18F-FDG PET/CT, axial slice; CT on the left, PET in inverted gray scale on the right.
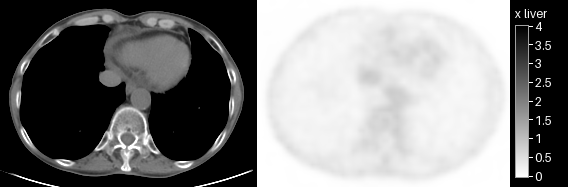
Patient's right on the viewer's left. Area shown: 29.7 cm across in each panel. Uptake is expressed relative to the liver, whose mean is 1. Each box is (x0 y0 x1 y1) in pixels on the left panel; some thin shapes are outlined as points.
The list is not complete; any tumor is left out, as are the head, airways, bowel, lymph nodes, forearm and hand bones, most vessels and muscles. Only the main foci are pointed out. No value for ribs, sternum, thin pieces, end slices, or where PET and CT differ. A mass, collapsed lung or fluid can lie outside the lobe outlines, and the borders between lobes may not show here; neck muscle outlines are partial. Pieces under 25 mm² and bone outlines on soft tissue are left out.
Thoracic level.
[{"structure": "lower lobe of the left lung", "location": "(149 55 230 159)", "uptake": "about 0.2 x liver"}, {"structure": "lower lobe of the right lung", "location": "(21 55 125 158)", "uptake": "about 0.2 x liver"}, {"structure": "middle lobe of the right lung", "location": "(35 25 108 62)", "uptake": "about 0.2 x liver"}, {"structure": "upper lobe of the left lung", "location": "(190 30 218 61)"}, {"structure": "heart muscle", "location": "(148 40 191 87)"}, {"structure": "left ventricle", "location": "(162 45 185 75)", "uptake": "about 0.6 x liver"}, {"structure": "right ventricle", "location": "(121 35 175 66)", "uptake": "about 0.6 x liver"}, {"structure": "aorta", "location": "(131 89 150 108)", "uptake": "about 0.7 x liver"}, {"structure": "IVC", "location": "(99 71 121 86)", "uptake": "about 0.8 x liver"}, {"structure": "left paraspinal muscles", "location": "(131 157 169 171)", "uptake": "about 0.3 x liver"}, {"structure": "right paraspinal muscles", "location": "(83 154 120 168)", "uptake": "about 0.3 x liver"}, {"structure": "vertebrae (parts of two levels)", "location": "(105 108 148 156) and (121 152 132 170)", "uptake": "about 0.6 x liver"}, {"structure": "right ribs", "location": "(42 30 56 44) and (21 61 28 73) and (17 91 20 107) and (21 127 32 146) and (95 132 108 149) and (57 159 73 165)"}, {"structure": "left ribs", "location": "(207 37 221 51) and (227 70 235 84) and (229 99 233 115) and (213 131 224 148) and (146 135 158 153) and (174 162 191 167)"}]